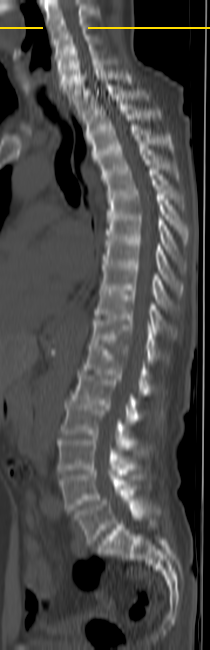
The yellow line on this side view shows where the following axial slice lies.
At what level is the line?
The slice is at C3.
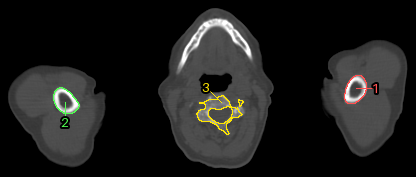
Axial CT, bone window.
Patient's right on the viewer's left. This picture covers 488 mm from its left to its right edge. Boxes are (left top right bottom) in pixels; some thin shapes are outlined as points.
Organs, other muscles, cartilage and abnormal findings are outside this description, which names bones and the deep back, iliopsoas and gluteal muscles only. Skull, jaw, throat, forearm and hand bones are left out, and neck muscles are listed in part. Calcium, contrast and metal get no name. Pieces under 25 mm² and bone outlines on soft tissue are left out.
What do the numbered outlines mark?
1: left humerus
2: right humerus
3: C3 vertebra
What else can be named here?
Part of C2: (209 94 216 98)
Part of C4: (238 107 243 113)